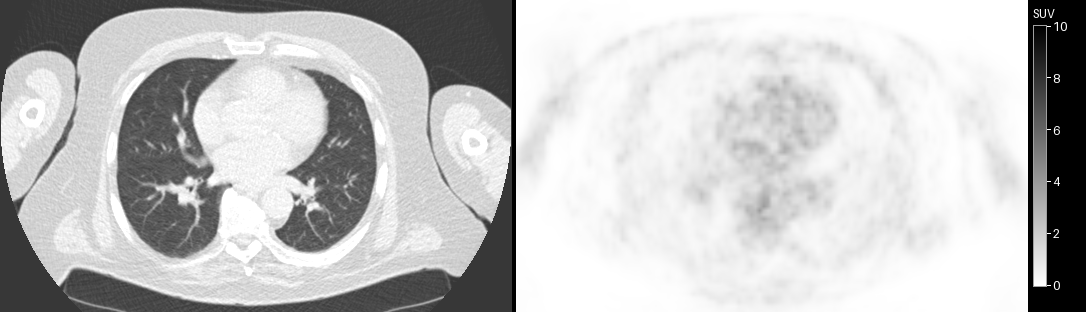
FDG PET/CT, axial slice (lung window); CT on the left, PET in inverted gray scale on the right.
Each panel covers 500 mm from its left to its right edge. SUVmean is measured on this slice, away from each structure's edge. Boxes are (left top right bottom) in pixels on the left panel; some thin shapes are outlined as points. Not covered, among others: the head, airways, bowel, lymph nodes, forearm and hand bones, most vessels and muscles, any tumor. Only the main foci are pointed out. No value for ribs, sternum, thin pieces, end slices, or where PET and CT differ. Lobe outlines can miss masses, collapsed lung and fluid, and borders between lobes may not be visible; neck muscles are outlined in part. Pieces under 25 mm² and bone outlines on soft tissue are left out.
The slice passes through the chest.
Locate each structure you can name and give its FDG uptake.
Left lower lobe (275 159 376 252): SUVmean about 0.6. Right lower lobe (117 163 231 258): SUVmean about 0.6. The right middle lobe is at (117 59 236 168), SUVmean about 0.5. Left upper lobe (295 69 376 171): SUVmean about 0.3. The right upper lobe is at (186 59 231 64). Myocardium (268 88 325 148): SUVmean about 1.8. The left atrium is at (217 134 290 184), SUVmean about 1.9. Right atrium, (192 88 223 142), SUVmean about 1.5. The left ventricle is at (292 106 310 131) and (266 117 274 130) and (278 132 287 139). Right ventricle, (235 66 290 107), SUVmean about 1.9. Aorta (223 100 256 138) and (261 188 293 218): SUVmean about 1.6. Left deep back muscles (254 256 291 276): SUVmean about 0.4. The right deep back muscles are at (200 257 239 278), SUVmean about 0.6. The left humerus is at (462 129 486 154), SUVmean about 0.8. The right humerus is at (20 100 45 126), SUVmean about 1.1. Sternum at (228 41 264 54). Vertebrae (parts of three levels) (221 192 262 236) and (249 240 259 247) and (226 245 260 261) and (244 266 251 275): SUVmean about 2.2. The right ribs are at (121 76 143 104) and (107 134 116 162) and outline 112,197 116,199 122,209 131,239 127,238 115,218. Left ribs at (351 76 370 101) and (375 120 384 144) and (377 165 387 198) and outline 366,226 348,252 327,264 285,262 262,240 267,229 269,238 283,249 319,256 344,245.